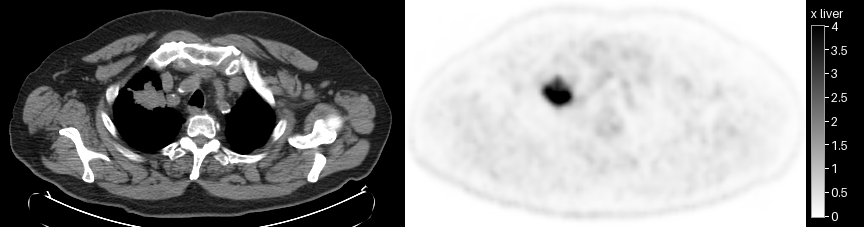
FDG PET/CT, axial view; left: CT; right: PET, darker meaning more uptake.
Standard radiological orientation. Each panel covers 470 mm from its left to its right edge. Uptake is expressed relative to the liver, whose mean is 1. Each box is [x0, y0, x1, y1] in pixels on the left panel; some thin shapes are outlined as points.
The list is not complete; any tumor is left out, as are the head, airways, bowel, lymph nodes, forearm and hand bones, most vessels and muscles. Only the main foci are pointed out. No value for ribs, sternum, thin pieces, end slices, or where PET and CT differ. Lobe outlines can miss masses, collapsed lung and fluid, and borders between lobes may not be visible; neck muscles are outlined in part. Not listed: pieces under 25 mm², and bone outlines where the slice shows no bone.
Thoracic level.
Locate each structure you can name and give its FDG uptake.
Upper lobe of the left lung [227, 92, 273, 152]: about 0.2 x liver. Upper lobe of the right lung [114, 69, 182, 151]: about 0.3 x liver. Left paraspinal muscles [202, 156, 229, 178]: about 0.4 x liver. Right paraspinal muscles, [163, 153, 193, 178], about 0.4 x liver. Left clavicle at [226, 59, 241, 73]. The left humerus is at [321, 114, 342, 133]. Left scapula, outline 318,120 333,130 336,136 331,142 318,147 317,150 326,162 316,180 312,181 308,176 314,163 314,153 310,149 296,147 290,143 289,137 309,134, about 0.5 x liver. Right scapula outline 67,127 75,128 89,149 107,158 95,157 88,162 93,175 91,181 83,179 84,168 75,144 60,133: about 0.5 x liver. The sternum is at [179, 42, 232, 65]. The vertebrae (parts of two levels) are at [187, 116, 215, 138] and [186, 140, 192, 145] and outline 183,143 193,145 197,149 217,145 203,157 198,167 197,177 194,179 190,178 194,167 194,153 184,147 and [170, 149, 184, 159] and [215, 154, 227, 164], about 0.8 x liver. Right ribs at [145, 55, 158, 67] and [106, 86, 117, 102] and [103, 114, 115, 135] and [162, 144, 176, 155] and [123, 151, 136, 158]. Left ribs: outline 254,65 256,65 258,76 272,97 273,104 267,102 256,91 246,74 and [273, 121, 285, 139] and [216, 124, 220, 130] and [224, 149, 261, 162].
A focus of increased uptake lies in the chest, right of the midline, next to the upper lobe of the right lung, at [136, 75, 169, 108]; peak above the display maximum of 4 x liver.